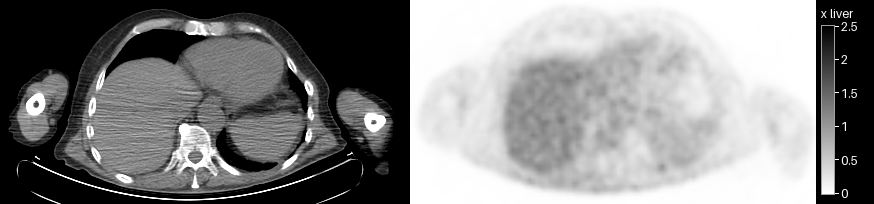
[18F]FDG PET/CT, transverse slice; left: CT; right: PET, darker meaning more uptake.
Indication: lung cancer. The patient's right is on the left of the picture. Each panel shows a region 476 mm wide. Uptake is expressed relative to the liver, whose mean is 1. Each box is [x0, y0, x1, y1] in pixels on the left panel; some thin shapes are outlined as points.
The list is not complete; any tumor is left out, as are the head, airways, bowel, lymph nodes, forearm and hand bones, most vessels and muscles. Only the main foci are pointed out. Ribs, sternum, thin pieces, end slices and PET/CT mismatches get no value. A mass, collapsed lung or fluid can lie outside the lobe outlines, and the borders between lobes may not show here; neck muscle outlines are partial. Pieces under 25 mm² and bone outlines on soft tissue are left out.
Level of the lung bases and upper abdomen.
[{"structure": "liver", "location": "[93, 59, 189, 172]", "uptake": "mean uptake on this slice 1.0 times the whole liver's mean"}, {"structure": "lower lobe of the left lung", "location": "outline 224,130 228,133 225,140 235,153 254,162 274,163 273,166 266,170 243,170 231,166 217,148 217,137 and [301, 98, 306, 109]"}, {"structure": "middle lobe of the right lung", "location": "[107, 30, 202, 72]", "uptake": "about 0.2 x liver"}, {"structure": "upper lobe of the left lung", "location": "[289, 74, 306, 98]"}, {"structure": "spleen", "location": "[231, 113, 300, 159]", "uptake": "about 0.6 x liver"}, {"structure": "heart muscle", "location": "[228, 44, 283, 102]"}, {"structure": "left ventricle", "location": "[244, 50, 277, 89]", "uptake": "about 0.6 x liver"}, {"structure": "right ventricle", "location": "[189, 38, 258, 88]", "uptake": "about 0.7 x liver"}, {"structure": "aorta", "location": "[198, 104, 224, 130]", "uptake": "about 0.8 x liver"}, {"structure": "left paraspinal muscles", "location": "[199, 171, 241, 186]", "uptake": "about 0.4 x liver"}, {"structure": "right paraspinal muscles", "location": "[149, 171, 191, 186]", "uptake": "about 0.7 x liver"}, {"structure": "left humerus", "location": "[365, 113, 384, 131]", "uptake": "about 0.2 x liver"}, {"structure": "right humerus", "location": "[27, 93, 44, 114]", "uptake": "about 0.2 x liver"}, {"structure": "sternum", "location": "[189, 22, 211, 34]"}, {"structure": "vertebrae (parts of two levels)", "location": "[175, 125, 216, 174] and [192, 179, 197, 187]", "uptake": "about 0.8 x liver"}, {"structure": "right ribs", "location": "[96, 71, 104, 89] and [89, 98, 95, 115] and [87, 126, 92, 137] and [92, 148, 99, 162] and [170, 154, 177, 166] and [116, 174, 132, 182]"}, {"structure": "left ribs", "location": "[287, 59, 296, 72] and [305, 81, 312, 95] and [308, 107, 312, 119] and [306, 129, 311, 142] and [213, 151, 240, 174] and [282, 155, 297, 168]"}]